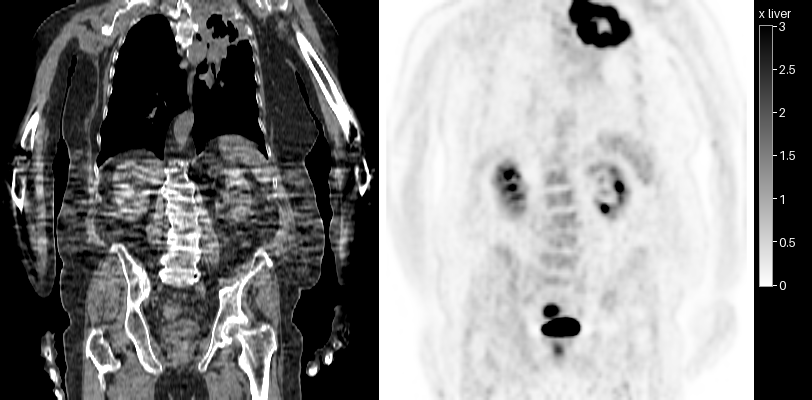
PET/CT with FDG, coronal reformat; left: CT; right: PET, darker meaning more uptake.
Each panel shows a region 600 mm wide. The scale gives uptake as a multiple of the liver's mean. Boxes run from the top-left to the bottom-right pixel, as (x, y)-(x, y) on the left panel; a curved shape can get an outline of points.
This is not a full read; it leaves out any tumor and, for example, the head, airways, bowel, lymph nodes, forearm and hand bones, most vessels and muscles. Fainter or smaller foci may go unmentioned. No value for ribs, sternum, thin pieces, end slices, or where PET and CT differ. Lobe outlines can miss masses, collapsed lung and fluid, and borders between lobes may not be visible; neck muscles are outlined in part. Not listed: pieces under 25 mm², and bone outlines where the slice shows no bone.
The plane lies in the back part of the trunk.
Anatomy and uptake:
Bladder: (163, 319)-(198, 336); peak above the display maximum of 3 x liver
Left kidney: (207, 166)-(250, 221); about 1.7 x liver
Right kidney: (113, 159)-(148, 221); about 1.7 x liver
Lower lobe of the left lung: (192, 62)-(266, 155) and (197, 62)-(206, 71); about 0.3 x liver
Lower lobe of the right lung: (97, 56)-(186, 165); about 0.3 x liver
Upper lobe of the left lung: (222, 41)-(253, 68); about 0.3 x liver
Upper lobe of the right lung: (116, 16)-(176, 65); about 0.2 x liver
Spleen: (218, 134)-(270, 183); about 0.8 x liver
Aorta: (174, 109)-(193, 146) and (187, 41)-(206, 65); about 0.8 x liver
Left paraspinal muscles: (187, 0)-(194, 2)
Right paraspinal muscles: (161, 0)-(176, 8)
Left gluteus medius: (253, 266)-(277, 321); about 0.4 x liver
Right gluteus medius: (87, 253)-(122, 330); about 0.5 x liver
Left gluteus minimus: (240, 284)-(257, 324)
Right gluteus minimus: outline (123, 294) (124, 311) (121, 324) (116, 328) (116, 330) (110, 330) (111, 325) (113, 325) (116, 319) (119, 318) (120, 312) (122, 311)
Left psoas muscle: (199, 209)-(218, 265); about 0.3 x liver
Left iliacus muscle: (220, 262)-(248, 286); about 0.4 x liver
Right psoas muscle: (146, 197)-(164, 249); about 0.5 x liver
Left iliac bone, acetabulum and ischium: outline (257, 250) (263, 250) (272, 265) (271, 268) (267, 268) (265, 265) (244, 284) (240, 297) (240, 308) (247, 321) (245, 324) (236, 324) (235, 327) (230, 328) (228, 331) (231, 337) (230, 343) (227, 343) (226, 346) (218, 346) (209, 359) (205, 371) (198, 371) (199, 359) (201, 356) (206, 355) (212, 340) (212, 331) (220, 308) (220, 291) (223, 290) (223, 287) (231, 287) (232, 284) (235, 284) (236, 281) (239, 281) (240, 278) (247, 274); about 0.5 x liver
Right iliac bone, acetabulum and ischium: outline (112, 244) (121, 244) (133, 259) (135, 265) (140, 266) (143, 272) (143, 293) (145, 296) (140, 300) (138, 308) (148, 334) (151, 352) (162, 369) (158, 374) (146, 371) (144, 366) (141, 365) (135, 344) (125, 333) (127, 281) (119, 256) (116, 252) (111, 252); about 0.7 x liver
Sacrum: (160, 272)-(194, 283) and (144, 275)-(149, 296)
Left femur: (226, 322)-(275, 399); about 0.3 x liver
Right femur: (86, 328)-(119, 386); about 0.3 x liver
Left humerus: outline (298, 31) (302, 37) (305, 37) (317, 58) (320, 59) (321, 65) (326, 69) (336, 87) (337, 93) (340, 94) (350, 112) (353, 124) (348, 128) (346, 136) (341, 122) (338, 121) (330, 103) (327, 102) (327, 97) (324, 96) (322, 87) (303, 55) (297, 40) and (266, 0)-(287, 8); about 0.3 x liver
Right humerus: (21, 112)-(38, 146); about 0.2 x liver
Left scapula: (255, 0)-(267, 8)
Right scapula: outline (125, 0) (150, 0) (150, 2) (149, 5) (145, 5) (144, 2) (137, 2) (136, 5) (127, 8) (126, 11) (121, 11) (120, 15) (113, 22) (109, 36) (105, 36) (103, 28) (105, 25) (108, 28) (111, 27) (116, 12) (119, 9) (125, 8)
Vertebrae (parts of 10 levels): (177, 0)-(189, 8) and (160, 6)-(179, 18) and (187, 9)-(191, 15) and (185, 19)-(194, 27) and (177, 22)-(192, 43) and (179, 41)-(188, 46) and (170, 159)-(184, 168) and (163, 169)-(192, 190) and (167, 187)-(195, 211) and (166, 212)-(200, 230) and (167, 234)-(199, 252) and (160, 253)-(198, 274); about 1.0 x liver
Right ribs: (130, 19)-(137, 24) and (119, 37)-(124, 46) and (113, 53)-(117, 61) and (110, 69)-(113, 77) and (108, 87)-(111, 96) and (103, 106)-(107, 118) and (97, 134)-(99, 143) and (94, 162)-(97, 177)
Left ribs: (232, 9)-(240, 18) and (248, 28)-(251, 33) and (250, 41)-(255, 46) and (255, 75)-(259, 83) and (256, 94)-(261, 105) and (259, 119)-(265, 133) and (266, 147)-(270, 155) and (273, 178)-(276, 186)
Increased uptake in or close to the bladder lies at (162, 303)-(200, 336); peak above the display maximum of 3 x liver. On PET there is increased uptake at (221, 203)-(230, 211) and (235, 181)-(244, 202), in or next to the left kidney (highest among them: peak above the display maximum of 3 x liver). On PET there is increased uptake at (120, 169)-(140, 180) and (124, 184)-(143, 199), in or next to the right kidney (brightest of these: peak above the display maximum of 3 x liver).
Increased uptake in the chest, left of the midline, next to the upper lobe of the left lung covers (190, 0)-(252, 49) (peak above the display maximum of 3 x liver).
Further areas of uptake in the abdomen or pelvis: (177, 347)-(181, 352); up to 2.4 x liver.